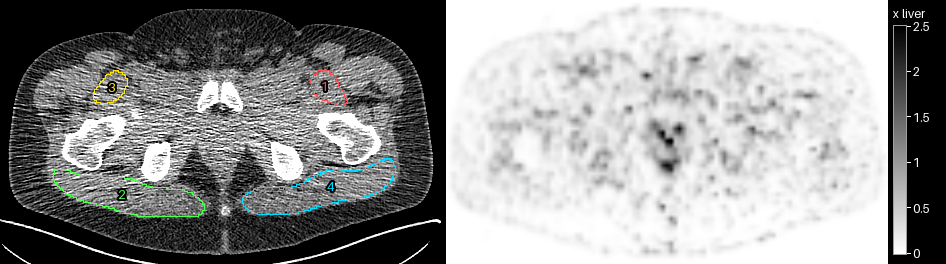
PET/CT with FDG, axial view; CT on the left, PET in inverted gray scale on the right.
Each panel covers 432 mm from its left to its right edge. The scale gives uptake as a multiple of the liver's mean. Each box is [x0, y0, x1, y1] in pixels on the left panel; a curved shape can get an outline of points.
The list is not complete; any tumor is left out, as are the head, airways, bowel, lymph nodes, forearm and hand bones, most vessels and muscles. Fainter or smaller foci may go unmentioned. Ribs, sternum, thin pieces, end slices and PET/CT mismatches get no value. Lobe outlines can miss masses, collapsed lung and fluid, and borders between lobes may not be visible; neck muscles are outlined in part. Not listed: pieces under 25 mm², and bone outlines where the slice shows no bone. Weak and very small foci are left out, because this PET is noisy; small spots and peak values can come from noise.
Pelvic level.
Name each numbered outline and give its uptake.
1: left iliopsoas muscle, about 0.3 x liver
2: right gluteus maximus, about 0.2 x liver
3: right iliopsoas muscle, about 0.2 x liver
4: left gluteus maximus, about 0.2 x liver
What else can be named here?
Left ischium: [271, 140, 303, 179]; about 0.6 x liver
Left body of the pubic bone: [220, 80, 242, 111]; about 0.8 x liver
Right ischium: [142, 140, 170, 180]; about 0.6 x liver
Right body of the pubic bone: [197, 80, 216, 111]; about 0.7 x liver
Coccyx or lowest sacrum: [222, 206, 229, 216]
Left femur: [316, 112, 381, 164]; about 0.2 x liver
Right femur: [62, 109, 142, 170]; about 0.2 x liver